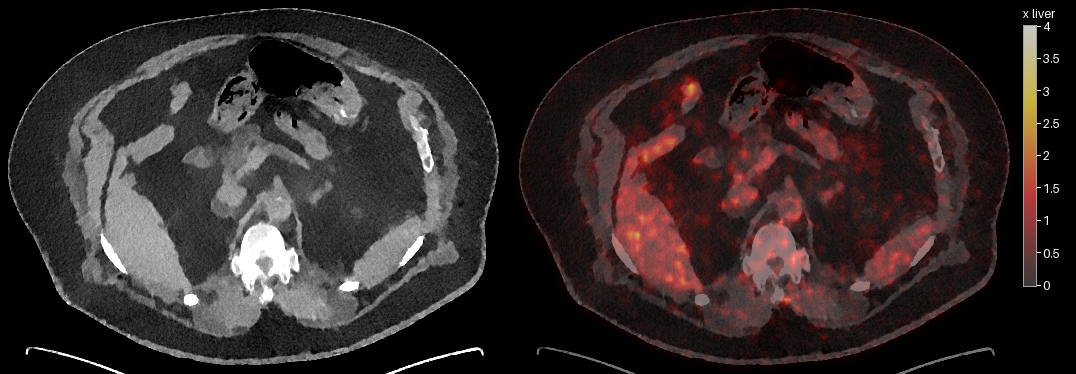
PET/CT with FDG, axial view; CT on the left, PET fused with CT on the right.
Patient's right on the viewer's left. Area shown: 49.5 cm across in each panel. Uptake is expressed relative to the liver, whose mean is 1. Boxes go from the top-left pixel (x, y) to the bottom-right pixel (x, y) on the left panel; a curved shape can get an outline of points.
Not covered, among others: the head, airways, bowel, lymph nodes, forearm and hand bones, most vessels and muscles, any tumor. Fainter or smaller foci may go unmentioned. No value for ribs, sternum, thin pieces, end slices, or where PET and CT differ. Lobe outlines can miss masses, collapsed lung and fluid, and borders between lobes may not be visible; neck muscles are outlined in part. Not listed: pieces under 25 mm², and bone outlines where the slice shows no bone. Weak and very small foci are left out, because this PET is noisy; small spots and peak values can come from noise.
The slice passes through the abdomen.
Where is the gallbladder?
At (124, 174) to (134, 184).
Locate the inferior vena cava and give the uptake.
At (216, 182) to (246, 206); mean uptake 0.8 times the liver's.
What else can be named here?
Vertebrae (parts of two levels): (239, 224) to (291, 292) and (264, 291) to (268, 299); mean uptake 0.6 times the liver's
Left adrenal gland: (307, 179) to (331, 204)
Right ribs: (100, 234) to (123, 271) and (184, 294) to (197, 304)
Pancreas: (222, 125) to (266, 175); mean uptake 0.5 times the liver's
Right deep back muscles: (197, 282) to (260, 331); mean uptake 0.3 times the liver's
Stomach: (213, 38) to (360, 129); mean uptake 0.2 times the liver's
Liver: (104, 174) to (188, 289); here 1.0 times the whole liver's mean
Left ribs: (420, 143) to (433, 171) and (401, 235) to (422, 264) and (288, 251) to (298, 268) and (340, 282) to (357, 290)
Spleen: (355, 219) to (420, 284); mean uptake 0.8 times the liver's
Right adrenal gland: (212, 202) to (232, 218)
Portal and splenic vein: (245, 144) to (307, 169); mean uptake 1.0 times the liver's
Aorta: (265, 196) to (291, 220); mean uptake 0.7 times the liver's
Left deep back muscles: (275, 276) to (347, 322); mean uptake 0.3 times the liver's